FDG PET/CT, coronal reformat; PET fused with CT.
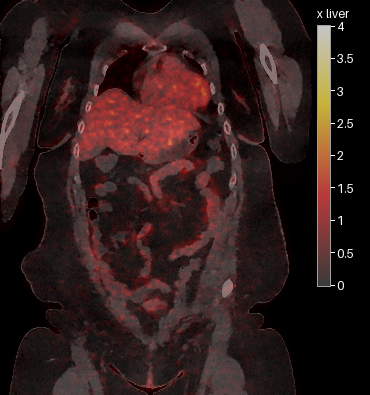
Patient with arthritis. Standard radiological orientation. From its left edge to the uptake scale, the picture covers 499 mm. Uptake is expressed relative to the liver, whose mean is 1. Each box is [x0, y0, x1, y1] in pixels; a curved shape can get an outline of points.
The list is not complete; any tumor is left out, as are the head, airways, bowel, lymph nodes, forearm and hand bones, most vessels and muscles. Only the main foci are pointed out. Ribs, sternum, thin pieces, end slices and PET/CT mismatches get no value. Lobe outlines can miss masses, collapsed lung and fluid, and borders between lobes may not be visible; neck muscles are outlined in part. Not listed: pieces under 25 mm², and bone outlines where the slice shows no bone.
The plane lies in the front part of the trunk.
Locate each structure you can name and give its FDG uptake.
[{"structure": "liver", "location": "[80, 89, 198, 159]", "uptake": "mean uptake on this slice 1.0 times the whole liver's mean"}, {"structure": "right middle lobe", "location": "[98, 64, 135, 91]", "uptake": "mean uptake 0.2 times the liver's"}, {"structure": "left upper lobe", "location": "[186, 56, 201, 69]"}, {"structure": "right upper lobe", "location": "[112, 49, 146, 64]"}, {"structure": "stomach", "location": "[147, 130, 198, 161]", "uptake": "mean uptake 0.4 times the liver's; in or next to it: peak uptake 2.2 times the liver's mean"}, {"structure": "myocardium", "location": "[179, 72, 207, 104]", "uptake": "peak uptake 2.1 times the liver's mean"}, {"structure": "left ventricle", "location": "[190, 81, 203, 98]"}, {"structure": "right ventricle", "location": "[141, 57, 194, 106]", "uptake": "mean uptake 0.9 times the liver's"}, {"structure": "left iliopsoas", "location": "[210, 304, 215, 319]"}, {"structure": "left ilium", "location": "[222, 280, 232, 295]", "uptake": "mean uptake 0.4 times the liver's"}, {"structure": "left humerus", "location": "[260, 42, 276, 84]", "uptake": "mean uptake 0.2 times the liver's"}, {"structure": "right humerus", "location": "outline 21,89 22,99 20,100 20,105 1,149 0,168 2,120 7,107", "uptake": "mean uptake 0.3 times the liver's"}, {"structure": "sternum", "location": "[142, 41, 167, 51]"}, {"structure": "right ribs", "location": "[103, 65, 107, 75] and [94, 85, 97, 95] and [85, 101, 90, 110] and [77, 121, 83, 131] and [74, 144, 78, 158]"}, {"structure": "left ribs", "location": "[200, 64, 206, 74] and [210, 82, 213, 94] and [218, 102, 222, 113] and [224, 121, 229, 133] and [230, 144, 235, 158] and [229, 174, 235, 185]"}]